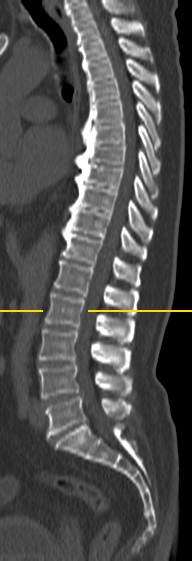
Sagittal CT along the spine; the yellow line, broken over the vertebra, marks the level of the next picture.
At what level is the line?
Level: L2.
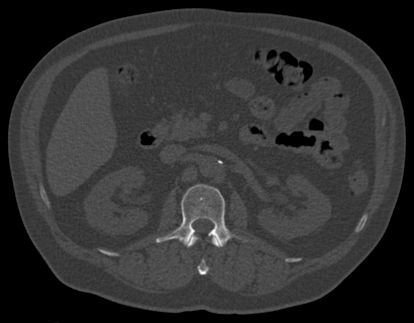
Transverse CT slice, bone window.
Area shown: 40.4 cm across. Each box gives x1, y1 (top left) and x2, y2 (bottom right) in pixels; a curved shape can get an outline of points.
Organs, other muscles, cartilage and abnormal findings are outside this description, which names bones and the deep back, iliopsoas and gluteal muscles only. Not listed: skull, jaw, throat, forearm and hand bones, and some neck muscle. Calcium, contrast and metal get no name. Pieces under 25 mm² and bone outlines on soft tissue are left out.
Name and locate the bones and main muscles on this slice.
Structures:
- Part of L1: x1=198 y1=261 x2=208 y2=273 and x1=189 y1=236 x2=196 y2=244 and x1=212 y1=238 x2=217 y2=246
- L2 vertebra: outline 197,184 219,190 223,199 223,224 240,238 229,238 220,246 218,239 209,235 214,222 200,216 191,222 194,232 188,244 177,237 157,241 180,226 183,194
- Left 11th rib: x1=356 y1=214 x2=367 y2=231
- Left 12th rib: x1=287 y1=258 x2=299 y2=261
- Right 11th rib: x1=40 y1=185 x2=48 y2=205
- Right 12th rib: x1=98 y1=248 x2=116 y2=256
- Left deep back muscles: x1=211 y1=242 x2=283 y2=290
- Right deep back muscles: x1=123 y1=244 x2=196 y2=287
- Left psoas: x1=229 y1=193 x2=245 y2=226
- Right psoas: x1=161 y1=194 x2=174 y2=226